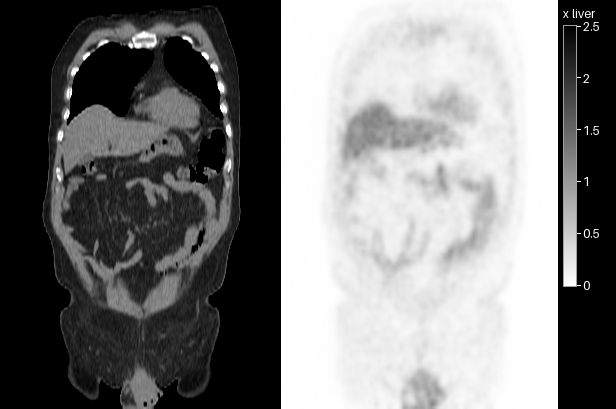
PET/CT with FDG, coronal reformat; CT on the left, PET in inverted gray scale on the right.
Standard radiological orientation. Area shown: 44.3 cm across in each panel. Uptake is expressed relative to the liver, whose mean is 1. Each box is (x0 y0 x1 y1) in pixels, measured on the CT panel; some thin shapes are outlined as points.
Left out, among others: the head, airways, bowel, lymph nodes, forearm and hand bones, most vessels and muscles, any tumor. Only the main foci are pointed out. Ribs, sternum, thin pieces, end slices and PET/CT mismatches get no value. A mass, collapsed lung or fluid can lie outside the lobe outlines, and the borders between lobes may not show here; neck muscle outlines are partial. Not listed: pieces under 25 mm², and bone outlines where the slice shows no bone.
The plane lies in the front part of the trunk.
| Structure | Location | Uptake |
|---|---|---|
| gallbladder | (79 153 94 164) | - |
| liver | (62 106 168 174) | mean uptake on this slice 1.0 times the whole liver's mean |
| right lower lobe | (68 116 71 121) | - |
| right middle lobe | (70 78 132 115) | mean uptake 0.2 times the liver's |
| left upper lobe | (165 37 221 118) | mean uptake 0.1 times the liver's |
| right upper lobe | (75 44 151 83) | mean uptake 0.2 times the liver's |
| stomach | (138 134 183 161) | mean uptake 0.4 times the liver's |
| myocardium | (182 100 199 121) | - |
| right ventricle | (144 84 194 127) | mean uptake 0.6 times the liver's |
| sternum | (131 31 156 49) | - |
| right ribs | (98 41 105 46) and (84 53 88 58) and (72 69 77 74) and (67 87 71 99) and (64 109 69 118) and (58 131 62 139) | - |
| left ribs | (182 37 192 43) and (202 53 207 58) and (210 62 217 71) and (218 81 223 93) and (221 106 225 115) and (226 125 230 136) | - |